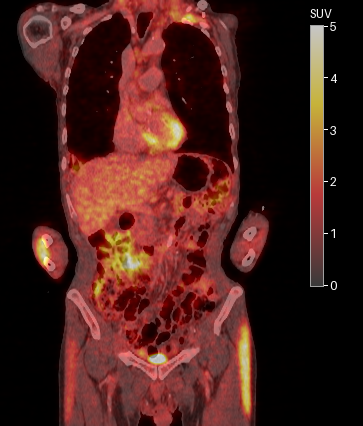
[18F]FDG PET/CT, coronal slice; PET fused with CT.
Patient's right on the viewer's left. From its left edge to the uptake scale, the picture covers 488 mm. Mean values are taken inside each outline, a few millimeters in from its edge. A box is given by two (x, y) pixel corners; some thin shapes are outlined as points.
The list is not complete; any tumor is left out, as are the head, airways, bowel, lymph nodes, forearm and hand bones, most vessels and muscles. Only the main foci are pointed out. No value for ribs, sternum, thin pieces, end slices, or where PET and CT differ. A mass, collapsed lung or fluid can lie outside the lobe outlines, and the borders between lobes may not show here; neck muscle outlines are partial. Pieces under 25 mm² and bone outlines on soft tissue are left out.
The plane lies in the middle of the trunk.
Structures:
Bladder: (152, 358)-(164, 363)
Gallbladder: (107, 218)-(116, 230)
Liver: (70, 154)-(178, 235); mean SUV 2.1
Lower lobe of the left lung: (178, 122)-(233, 168); mean SUV 0.3
Lower lobe of the right lung: (68, 126)-(112, 170); mean SUV 0.5
Middle lobe of the right lung: (65, 96)-(117, 138); mean SUV 0.4
Upper lobe of the left lung: (161, 23)-(227, 134); mean SUV 0.4
Upper lobe of the right lung: (66, 15)-(130, 98); mean SUV 0.4
Pancreas: (131, 212)-(155, 243) and (173, 186)-(184, 198); mean SUV 1.7
Stomach with its contents: (169, 152)-(209, 190); mean SUV 0.6
Heart muscle: outline (166, 111) (179, 116) (187, 129) (187, 134) (181, 144) (170, 149) (157, 149) (149, 144) (147, 131) (157, 143) (172, 143) (179, 134) (176, 122) (164, 115) (163, 113); mean SUV 3.0
Left atrium: (149, 113)-(160, 125)
Right atrium: (112, 107)-(144, 149); mean SUV 1.6
Left ventricle: (147, 114)-(178, 142); mean SUV 2.7
Aorta: (127, 84)-(145, 119) and (142, 39)-(164, 55) and (167, 236)-(170, 254); mean SUV 1.4
Left external iliac artery: (190, 327)-(194, 331)
Right external iliac artery: (117, 328)-(121, 333)
Left external iliac or femoral vein: (188, 330)-(194, 342)
Right external iliac or femoral vein: (118, 334)-(123, 346)
Portal or splenic vein: (110, 199)-(151, 211) and (167, 190)-(172, 198); mean SUV 2.0
Pulmonary artery: (137, 68)-(161, 91); mean SUV 1.4
Left gluteus medius: (235, 315)-(245, 337)
Right gluteus medius: (68, 321)-(72, 341)
Left gluteus minimus: (227, 302)-(239, 337); mean SUV 0.6
Right gluteus minimus: (72, 306)-(84, 341); mean SUV 0.8
Left iliopsoas muscle: (195, 302)-(224, 374); mean SUV 0.8
Right iliopsoas muscle: (88, 312)-(116, 378); mean SUV 0.9
Left pubis: outline (192, 347) (194, 349) (198, 347) (198, 350) (189, 358) (189, 361) (181, 361) (160, 380) (159, 364) (175, 357) (183, 349) (191, 349); mean SUV 1.4
Left iliac bone: outline (235, 285) (240, 287) (241, 292) (239, 296) (234, 298) (229, 311) (219, 325) (219, 331) (214, 333) (214, 323) (223, 309) (224, 302) (232, 287); mean SUV 1.2
Right iliac bone: outline (70, 289) (78, 291) (85, 305) (92, 313) (97, 323) (98, 339) (93, 337) (80, 308) (68, 297); mean SUV 1.3
Right pubis: outline (127, 351) (130, 351) (135, 357) (141, 358) (147, 364) (155, 366) (156, 376) (154, 380) (135, 365) (124, 363) (118, 353) (126, 353); mean SUV 1.4
Left clavicle: (198, 0)-(206, 10)
Right clavicle: (70, 4)-(83, 12) and (52, 8)-(55, 10)
Right humerus: (23, 13)-(51, 48); mean SUV 0.5
Right scapula: (60, 17)-(70, 29) and (37, 6)-(43, 12); mean SUV 0.8
Right ribs: (102, 15)-(111, 20) and (84, 28)-(90, 35) and (72, 47)-(76, 55) and (65, 68)-(69, 78) and (63, 86)-(67, 95) and (62, 105)-(64, 115) and (63, 129)-(65, 144) and (62, 158)-(64, 168) and (66, 193)-(74, 217)
Left ribs: (182, 19)-(191, 25) and (202, 28)-(208, 37) and (215, 47)-(219, 55) and (221, 66)-(226, 76) and (223, 84)-(227, 93) and (226, 103)-(231, 112) and (229, 124)-(233, 138) and (232, 156)-(236, 166)
There is a focus of increased uptake in or next to an elbow, forearm or hand (SUV up to 4.7 here), at (40, 248)-(46, 262). Focal uptake in the lower neck or upper chest, left of the midline, next to a left rib, at (182, 13)-(195, 22): SUV up to 4.2 here.
Further areas of uptake in the abdomen or pelvis: (242, 342)-(247, 384), (122, 253)-(139, 269) and (244, 387)-(247, 399); brightest of these: peak above the display maximum of SUV 5.